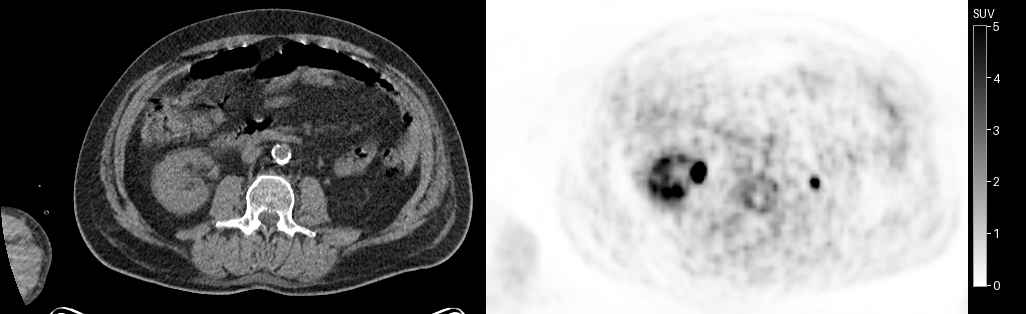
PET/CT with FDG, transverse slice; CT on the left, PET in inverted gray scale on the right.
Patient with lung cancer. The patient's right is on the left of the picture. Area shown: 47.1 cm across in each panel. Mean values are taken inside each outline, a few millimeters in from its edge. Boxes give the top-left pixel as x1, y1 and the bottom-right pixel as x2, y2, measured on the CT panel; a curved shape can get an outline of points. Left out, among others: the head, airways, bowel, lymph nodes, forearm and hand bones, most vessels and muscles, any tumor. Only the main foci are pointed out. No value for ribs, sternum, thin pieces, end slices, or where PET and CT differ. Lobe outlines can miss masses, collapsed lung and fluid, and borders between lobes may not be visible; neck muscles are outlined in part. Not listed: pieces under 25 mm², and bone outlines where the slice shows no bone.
Abdomen.
Right kidney, x1=152 y1=150 x2=208 y2=213, SUVmean 3.3. The aorta is at x1=272 y1=143 x2=290 y2=162, SUVmean 1.7. The inferior vena cava is at x1=241 y1=145 x2=260 y2=162, SUVmean 1.3. Left deep back muscles, x1=272 y1=237 x2=333 y2=279, SUVmean 0.7. The right deep back muscles are at x1=194 y1=231 x2=260 y2=275, SUVmean 0.8. Left psoas, x1=297 y1=177 x2=327 y2=224, SUVmean 1.1. Right psoas, x1=211 y1=176 x2=240 y2=216, SUVmean 0.9. Vertebra x1=216 y1=176 x2=315 y2=235: SUVmean 2.0.
Increased uptake in or close to the right kidney lies at x1=164 y1=175 x2=197 y2=199, x1=168 y1=158 x2=183 y2=172 and x1=204 y1=161 x2=220 y2=182; brightest of these: peak above SUV 5, the top of the scale.
Further areas of uptake in the abdomen or pelvis: x1=324 y1=178 x2=332 y2=187; peak above SUV 5, the top of the scale.